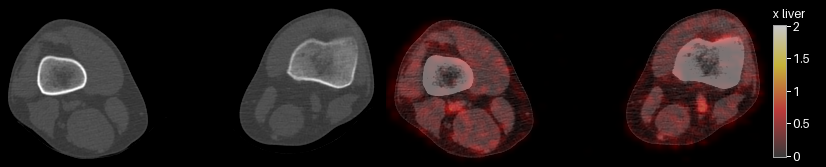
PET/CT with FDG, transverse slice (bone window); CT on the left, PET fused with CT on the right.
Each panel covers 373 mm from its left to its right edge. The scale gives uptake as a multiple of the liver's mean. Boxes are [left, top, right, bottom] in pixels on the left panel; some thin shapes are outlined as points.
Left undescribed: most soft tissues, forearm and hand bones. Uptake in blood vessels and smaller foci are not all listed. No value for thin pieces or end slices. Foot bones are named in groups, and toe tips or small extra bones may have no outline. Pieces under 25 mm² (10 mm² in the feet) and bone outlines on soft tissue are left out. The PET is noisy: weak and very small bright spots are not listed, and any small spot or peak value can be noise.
Thighs.
| Structure | Location | Uptake |
|---|---|---|
| left femur | [287, 37, 357, 88] | about 0.1 x liver |
| right femur | [36, 55, 87, 95] | about 0.1 x liver |